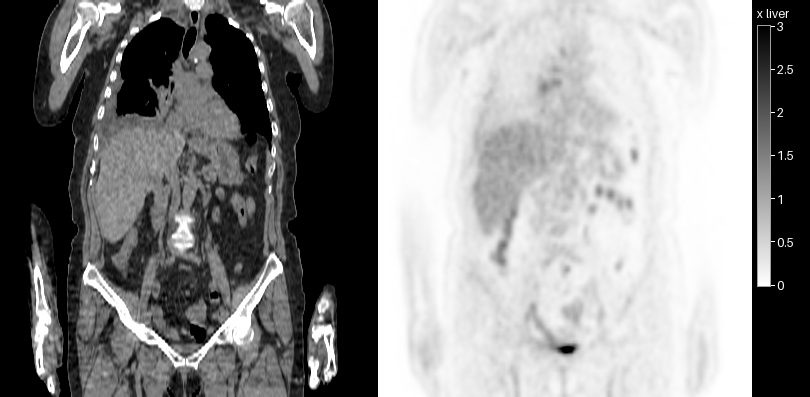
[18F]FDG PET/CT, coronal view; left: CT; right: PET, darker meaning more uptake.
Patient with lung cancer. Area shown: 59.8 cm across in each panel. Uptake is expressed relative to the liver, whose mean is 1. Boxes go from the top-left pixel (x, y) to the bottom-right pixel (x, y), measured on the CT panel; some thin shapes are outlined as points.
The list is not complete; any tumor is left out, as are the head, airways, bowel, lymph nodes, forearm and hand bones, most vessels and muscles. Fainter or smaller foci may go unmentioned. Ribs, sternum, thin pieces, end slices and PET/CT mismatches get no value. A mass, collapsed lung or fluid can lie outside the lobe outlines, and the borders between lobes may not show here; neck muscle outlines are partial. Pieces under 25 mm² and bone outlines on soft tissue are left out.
The plane lies in the middle of the trunk.
| Structure | Location | Uptake |
|---|---|---|
| urinary bladder | (172, 344) to (197, 352) | peak over 3 x liver, where the scale ends |
| liver | (94, 128) to (184, 243) | here 1.0 times the whole liver's mean |
| left lower lobe | (242, 106) to (271, 143) | mean uptake 0.2 times the liver's |
| right middle lobe | (121, 81) to (146, 108) | mean uptake 0.4 times the liver's |
| left upper lobe | (205, 16) to (265, 121) | mean uptake 0.2 times the liver's |
| right upper lobe | (122, 19) to (181, 90) | mean uptake 0.3 times the liver's |
| pancreas | (203, 166) to (216, 183) and (162, 188) to (170, 202) | mean uptake 0.5 times the liver's |
| stomach | (193, 141) to (243, 183) | mean uptake 0.6 times the liver's |
| myocardium | outline (214, 100) (220, 100) (221, 103) (225, 103) (231, 109) (231, 112) (237, 116) (240, 128) (238, 137) (233, 137) (232, 140) (219, 140) (218, 137) (208, 137) (207, 133) (202, 133) (196, 127) (196, 125) (200, 125) (201, 128) (205, 128) (206, 131) (213, 131) (214, 134) (229, 134) (233, 130) (231, 116) (219, 105) (212, 105) | - |
| left atrium | (177, 84) to (207, 121) | mean uptake 0.7 times the liver's |
| right atrium | (173, 113) to (182, 121) | - |
| left ventricle | (198, 106) to (232, 133) | mean uptake 0.7 times the liver's |
| aorta | (182, 172) to (197, 212) and (190, 44) to (209, 58) | mean uptake 0.7 times the liver's |
| left iliac artery | (191, 253) to (200, 262) | - |
| left external iliac artery | (220, 306) to (224, 312) | - |
| right iliac artery | (165, 256) to (174, 265) | - |
| right external iliac artery | (148, 309) to (150, 315) | - |
| left iliac vein | (175, 250) to (191, 258) | - |
| left external iliac vein | (219, 313) to (224, 324) | - |
| right external iliac or femoral vein | (146, 313) to (150, 324) | - |
| right common iliac vein | (168, 244) to (173, 252) | - |
| inferior vena cava | (165, 156) to (179, 215) and (164, 116) to (181, 140) and (170, 219) to (174, 230) | mean uptake 0.8 times the liver's |
| portal and splenic vein | (202, 166) to (205, 174) | - |
| pulmonary artery | (177, 66) to (210, 83) | mean uptake 0.7 times the liver's |
| left gluteus medius | (273, 275) to (288, 327) | mean uptake 0.2 times the liver's |
| right gluteus medius | (78, 297) to (93, 327) | mean uptake 0.3 times the liver's |
| left gluteus minimus | (258, 284) to (271, 327) | mean uptake 0.2 times the liver's |
| right gluteus minimus | (91, 288) to (109, 327) | mean uptake 0.3 times the liver's |
| left iliopsoas | outline (208, 247) (218, 256) (232, 294) (233, 291) (241, 287) (241, 284) (248, 284) (249, 281) (252, 281) (257, 272) (262, 269) (260, 280) (257, 281) (253, 290) (243, 297) (241, 302) (238, 303) (235, 312) (231, 312) (230, 315) (226, 312) (220, 291) (215, 287) (207, 255) and (240, 341) to (259, 365) | mean uptake 0.2 times the liver's |
| right iliopsoas | outline (154, 256) (156, 256) (156, 265) (151, 290) (145, 303) (145, 318) (138, 324) (137, 321) (133, 321) (130, 309) (127, 308) (123, 300) (119, 299) (114, 291) (111, 290) (108, 281) (111, 284) (116, 284) (116, 287) (121, 288) (122, 291) (129, 291) (130, 294) (135, 294) (136, 297) (139, 297) (147, 266) (152, 262) and (113, 344) to (131, 365) | mean uptake 0.3 times the liver's |
| left ilium, acetabulum and superior pubic ramus | outline (271, 253) (274, 253) (276, 258) (279, 259) (282, 271) (265, 284) (260, 299) (253, 306) (250, 321) (238, 324) (234, 328) (232, 340) (226, 340) (225, 343) (213, 343) (212, 346) (209, 346) (202, 358) (199, 359) (197, 368) (186, 365) (187, 356) (192, 356) (193, 353) (197, 353) (198, 350) (205, 347) (213, 337) (213, 334) (216, 334) (219, 328) (237, 312) (245, 297) (254, 290) (266, 268) (267, 259) | mean uptake 0.4 times the liver's |
| right ilium, acetabulum and superior pubic ramus | outline (89, 263) (99, 272) (107, 287) (122, 300) (131, 321) (137, 322) (138, 325) (144, 325) (145, 328) (153, 331) (157, 338) (161, 338) (174, 353) (178, 353) (184, 359) (183, 365) (173, 365) (172, 359) (164, 352) (161, 346) (141, 340) (131, 327) (127, 327) (124, 324) (116, 306) (108, 302) (96, 287) (91, 287) (90, 283) (84, 283) (83, 272) (86, 271) | mean uptake 0.5 times the liver's |
| left clavicle | (261, 0) to (268, 2) | - |
| left femur | (233, 325) to (253, 346) | mean uptake 0.2 times the liver's |
| left humerus | (284, 0) to (315, 58) | mean uptake 0.2 times the liver's |
| right humerus | outline (82, 0) (88, 0) (89, 3) (93, 3) (96, 6) (99, 18) (96, 24) (91, 24) (90, 27) (86, 28) (76, 55) (71, 59) (70, 65) (62, 74) (61, 56) (70, 31) (77, 21) (78, 3) (81, 3) | mean uptake 0.3 times the liver's |
| left scapula | (265, 0) to (284, 15) | mean uptake 0.3 times the liver's |
| right scapula | (97, 3) to (120, 24) | mean uptake 0.4 times the liver's |
| vertebrae (parts of three levels) | (184, 0) to (203, 8) and (173, 216) to (191, 240) and (176, 244) to (190, 249) | - |
| right ribs | (149, 13) to (159, 21) and (130, 28) to (137, 33) and (121, 41) to (126, 46) and (116, 53) to (120, 62) and (111, 72) to (115, 80) and (105, 88) to (110, 96) and (98, 106) to (103, 118) and (94, 134) to (97, 149) | - |
| left ribs | (229, 19) to (238, 27) and (247, 34) to (252, 40) and (255, 47) to (259, 55) and (259, 63) to (263, 71) and (262, 84) to (266, 93) and (267, 100) to (271, 112) and (272, 122) to (276, 137) and (272, 147) to (274, 155) and (269, 166) to (274, 174) | - |
There is a focus of increased uptake in the chest, right of the midline (peak uptake 1.4 times the liver's mean), at (165, 84) to (167, 90).